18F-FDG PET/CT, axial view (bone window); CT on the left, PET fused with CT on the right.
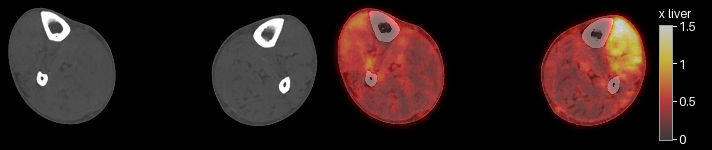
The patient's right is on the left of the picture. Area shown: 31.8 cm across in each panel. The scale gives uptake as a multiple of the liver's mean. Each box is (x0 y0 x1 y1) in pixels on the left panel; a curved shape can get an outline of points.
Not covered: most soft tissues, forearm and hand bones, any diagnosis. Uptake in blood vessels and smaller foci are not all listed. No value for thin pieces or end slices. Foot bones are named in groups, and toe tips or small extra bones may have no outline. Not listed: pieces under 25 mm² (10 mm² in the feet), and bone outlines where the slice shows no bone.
The slice passes through the lower legs.
Left fibula at (278 77 291 94). Right fibula: (36 70 47 86). Left tibia (254 17 284 48): mean uptake 0.1 times the liver's. Right tibia, (40 9 70 42), mean uptake 0.1 times the liver's.
Focal uptake in the left lower leg, next to the left tibia, at (278 17 313 71): peak above 1.5 times the liver's mean, the top of the scale. A blood vessel, other physiologic uptake, inflammation or a lesion can look like this.